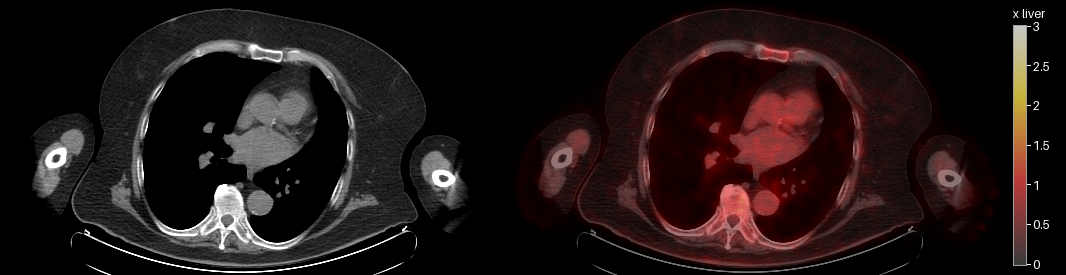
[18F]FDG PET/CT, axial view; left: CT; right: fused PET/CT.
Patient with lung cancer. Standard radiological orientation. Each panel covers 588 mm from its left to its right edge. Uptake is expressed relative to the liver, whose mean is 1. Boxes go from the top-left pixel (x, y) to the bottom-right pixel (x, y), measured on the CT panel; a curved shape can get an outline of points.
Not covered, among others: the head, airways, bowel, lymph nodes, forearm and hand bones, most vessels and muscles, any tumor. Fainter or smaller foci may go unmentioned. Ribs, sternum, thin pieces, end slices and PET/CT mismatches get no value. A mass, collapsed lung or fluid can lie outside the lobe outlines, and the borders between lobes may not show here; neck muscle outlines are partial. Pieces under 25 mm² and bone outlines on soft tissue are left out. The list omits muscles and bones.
Chest.
[{"structure": "left lower lobe", "location": "(251, 154) to (343, 241)", "uptake": "mean uptake 0.2 times the liver's"}, {"structure": "right lower lobe", "location": "(143, 131) to (245, 228) and (212, 145) to (231, 157)", "uptake": "mean uptake 0.2 times the liver's"}, {"structure": "right middle lobe", "location": "(147, 75) to (242, 150)", "uptake": "mean uptake 0.2 times the liver's"}, {"structure": "left upper lobe", "location": "(291, 67) to (347, 160)", "uptake": "mean uptake 0.2 times the liver's"}, {"structure": "right upper lobe", "location": "(161, 53) to (278, 97)", "uptake": "mean uptake 0.2 times the liver's"}, {"structure": "left atrium", "location": "(237, 129) to (289, 167)", "uptake": "mean uptake 0.8 times the liver's"}, {"structure": "aorta", "location": "(251, 93) to (278, 124) and (247, 190) to (273, 215)", "uptake": "mean uptake 0.8 times the liver's"}, {"structure": "junction of the right ventricular outflow tract and the main pulmonary artery", "location": "(279, 90) to (308, 122)", "uptake": "mean uptake 0.8 times the liver's"}]